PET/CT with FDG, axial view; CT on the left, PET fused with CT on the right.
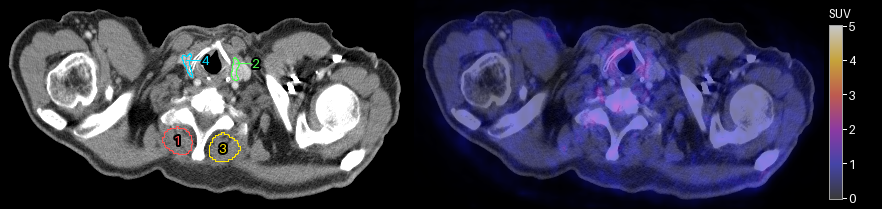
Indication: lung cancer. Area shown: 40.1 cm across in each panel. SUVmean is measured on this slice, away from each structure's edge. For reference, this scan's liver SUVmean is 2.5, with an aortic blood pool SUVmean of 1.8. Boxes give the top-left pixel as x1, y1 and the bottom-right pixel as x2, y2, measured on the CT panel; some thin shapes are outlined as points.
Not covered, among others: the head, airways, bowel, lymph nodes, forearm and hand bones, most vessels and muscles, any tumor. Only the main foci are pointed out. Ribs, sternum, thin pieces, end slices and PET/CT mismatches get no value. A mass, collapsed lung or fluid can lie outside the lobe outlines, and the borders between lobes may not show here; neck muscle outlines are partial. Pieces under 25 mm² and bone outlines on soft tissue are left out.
Level of the lower cervical spine.
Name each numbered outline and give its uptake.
1: right paraspinal muscles (part), mean SUV 0.6
2: left lobe of the thyroid
3: left paraspinal muscles (part), mean SUV 0.7
4: right lobe of the thyroid
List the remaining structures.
Left clavicle: outline 267,75 280,85 287,98 290,130 287,129 270,91; mean SUV 0.9
Right clavicle: outline 129,92 131,96 124,113 112,125 92,136 76,133 85,119 102,112; mean SUV 0.8
Left humerus: x1=315 y1=84 x2=360 y2=135; mean SUV 0.6
Right humerus: x1=47 y1=52 x2=96 y2=108; mean SUV 0.4
Left scapula: x1=295 y1=114 x2=343 y2=148 and x1=341 y1=149 x2=364 y2=170; mean SUV 0.9
Right scapula: x1=38 y1=109 x2=65 y2=129 and x1=106 y1=87 x2=112 y2=100; mean SUV 0.7
Vertebrae (parts of two levels): x1=172 y1=89 x2=226 y2=113 and x1=230 y1=108 x2=244 y2=116 and x1=162 y1=109 x2=191 y2=124 and outline 181,117 192,117 201,132 208,131 218,120 232,121 232,125 229,128 213,130 204,142 203,157 196,159 192,154 198,144 198,135 191,124 182,122 and x1=221 y1=117 x2=231 y2=120 and x1=238 y1=123 x2=246 y2=133; mean SUV 1.3